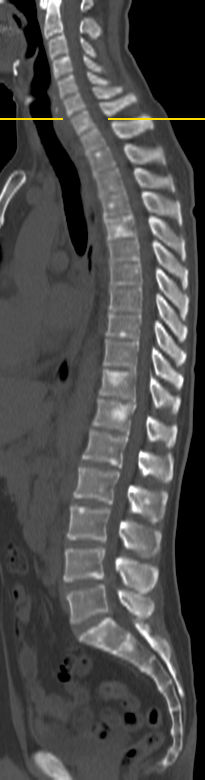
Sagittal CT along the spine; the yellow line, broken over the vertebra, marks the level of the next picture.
The line runs through the body of C7.
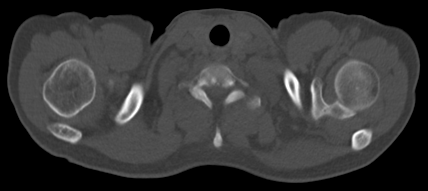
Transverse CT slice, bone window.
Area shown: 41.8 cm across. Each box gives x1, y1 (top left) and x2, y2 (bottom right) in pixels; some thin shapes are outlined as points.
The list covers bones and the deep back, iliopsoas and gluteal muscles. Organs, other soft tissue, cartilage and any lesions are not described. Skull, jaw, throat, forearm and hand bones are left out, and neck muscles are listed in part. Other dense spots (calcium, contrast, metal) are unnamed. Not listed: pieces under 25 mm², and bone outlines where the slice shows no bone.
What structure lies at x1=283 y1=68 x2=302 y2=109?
Left clavicle.
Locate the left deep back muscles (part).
At x1=223 y1=105 x2=251 y2=141.
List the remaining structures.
Right clavicle: x1=113 y1=83 x2=143 y2=124
Right humerus: x1=42 y1=58 x2=96 y2=119
C7 vertebra: outline 213,66 228,67 248,86 237,79 234,85 201,85 200,90 211,101 210,108 193,97 188,86 180,88 178,84 184,81 195,84 196,75 and x1=224 y1=92 x2=243 y2=103
Right deep back muscles (part): x1=178 y1=102 x2=210 y2=135
Left humerus: x1=334 y1=59 x2=380 y2=112
Part of T1: x1=247 y1=97 x2=260 y2=108 and x1=213 y1=130 x2=220 y2=146 and x1=235 y1=91 x2=243 y2=94
Left scapula: x1=309 y1=79 x2=357 y2=121 and x1=351 y1=128 x2=372 y2=150
Right scapula: x1=48 y1=121 x2=81 y2=143